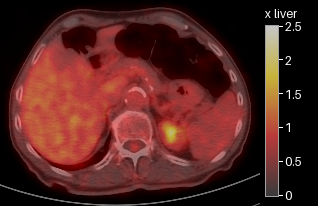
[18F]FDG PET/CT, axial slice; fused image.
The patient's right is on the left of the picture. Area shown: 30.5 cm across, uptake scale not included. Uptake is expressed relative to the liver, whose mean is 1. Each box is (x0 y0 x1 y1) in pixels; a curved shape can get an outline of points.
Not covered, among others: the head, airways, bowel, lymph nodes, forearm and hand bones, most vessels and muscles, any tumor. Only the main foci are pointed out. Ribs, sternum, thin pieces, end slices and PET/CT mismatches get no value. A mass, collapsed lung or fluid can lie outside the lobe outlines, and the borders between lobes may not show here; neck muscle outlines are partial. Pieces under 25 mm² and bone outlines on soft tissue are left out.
Lower chest and upper abdomen.
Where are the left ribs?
At (209 44 221 55) and (229 70 236 81) and (238 93 242 105) and (235 120 241 135) and (212 152 225 161) and (166 155 188 165).
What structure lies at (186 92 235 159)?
Spleen, mean uptake 0.7 times the liver's.
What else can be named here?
Left deep back muscles: (139 158 188 179); mean uptake 0.3 times the liver's
Right lower lobe: outline 107,139 108,143 105,154 96,163 76,169 61,168 53,164 65,166 82,164 83,162 91,159 98,152 102,152 106,147
Inferior vena cava: (99 93 117 106)
Left kidney: (161 121 183 149); mean uptake 1.6 times the liver's
Right adrenal gland: (102 109 105 126)
Aorta: (124 88 147 108) and (110 46 119 58); mean uptake 0.8 times the liver's
Vertebra: (113 111 151 166); mean uptake 0.7 times the liver's
Right ribs: (32 46 41 63) and (16 86 21 101) and (15 116 20 130) and (26 143 38 157) and (94 146 116 169) and (51 166 70 175)
Stomach: (167 79 203 110); mean uptake 0.7 times the liver's
Left adrenal gland: (153 101 162 114)
Liver: (21 38 126 163) and (95 25 124 69); mean uptake on this slice 1.0 times the whole liver's mean
Pancreas: (138 63 162 91)
Right deep back muscles: (84 161 131 183); mean uptake 0.3 times the liver's